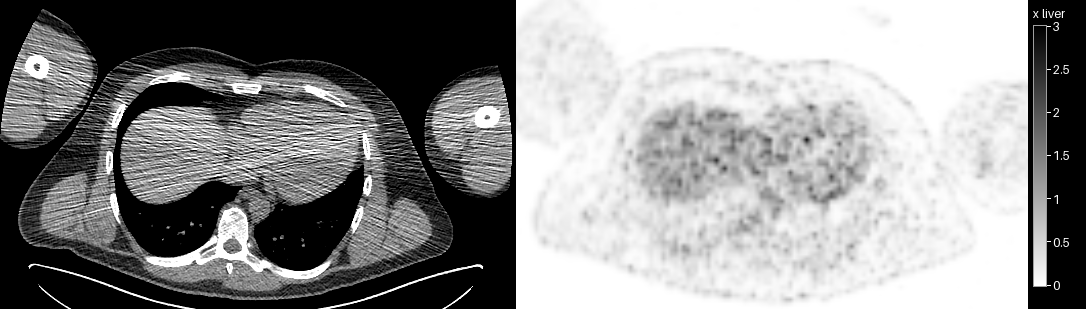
[18F]FDG PET/CT, axial slice; left: CT; right: PET, darker meaning more uptake.
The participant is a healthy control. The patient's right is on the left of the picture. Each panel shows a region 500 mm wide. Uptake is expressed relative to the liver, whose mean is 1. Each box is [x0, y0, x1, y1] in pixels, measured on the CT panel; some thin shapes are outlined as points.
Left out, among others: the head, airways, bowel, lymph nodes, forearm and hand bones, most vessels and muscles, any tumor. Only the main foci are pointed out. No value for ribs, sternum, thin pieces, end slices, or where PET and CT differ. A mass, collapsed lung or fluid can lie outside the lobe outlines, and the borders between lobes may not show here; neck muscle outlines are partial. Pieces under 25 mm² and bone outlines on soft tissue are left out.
Lower chest and upper abdomen.
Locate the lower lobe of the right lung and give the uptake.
Outline 116,137 122,137 119,158 126,186 144,202 166,204 186,196 209,180 240,187 231,201 221,205 214,227 201,246 183,255 159,256 147,252 136,242 127,229 116,198 113,173; about 0.4 x liver.
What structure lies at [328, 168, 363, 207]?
Upper lobe of the left lung.
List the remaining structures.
Right ribs: [149, 74, 179, 84] and [112, 105, 123, 127] and [106, 152, 113, 173] and [111, 194, 119, 222] and outline 214,236 216,239 214,244 188,264 161,265 147,259 182,257 203,247
Middle lobe of the right lung: outline 164,82 192,85 223,98 206,101 201,106 150,107 132,119 122,136 116,136 123,114 132,102 146,88; about 0.2 x liver
Heart muscle: outline 331,117 345,123 353,134 356,142 353,165 344,179 327,193 305,202 284,199 269,177 272,158 292,138 314,123; about 0.9 x liver
Right humerus: [25, 55, 49, 78]; about 0.2 x liver
Lower lobe of the left lung: [255, 197, 355, 270]; about 0.3 x liver
Liver: [121, 110, 221, 199]; mean uptake on this slice 1.1 times the whole liver's mean
Vertebrae (parts of two levels): outline 231,208 239,209 247,218 245,247 259,260 262,270 255,270 243,259 222,256 198,264 198,257 217,245 221,217 and [226, 263, 231, 273]; about 0.8 x liver
Right atrium: [232, 137, 265, 176]; about 1.1 x liver
Left humerus: [474, 106, 499, 127]; about 0.3 x liver
Aorta: [249, 197, 271, 221]; about 0.9 x liver
Left ventricle: [278, 126, 347, 191]; about 0.8 x liver
Left paraspinal muscles: [234, 263, 274, 287]; about 0.2 x liver
Left ribs: [322, 92, 345, 105] and [363, 134, 370, 159] and [363, 175, 370, 194] and [352, 208, 362, 233] and outline 262,259 275,268 288,271 310,271 324,263 328,265 310,278 291,278 265,267
Sternum: [231, 82, 261, 93]
IVC: [221, 165, 251, 183]
Right ventricle: [240, 103, 327, 162]; about 0.8 x liver
Right paraspinal muscles: [188, 260, 225, 278]; about 0.2 x liver